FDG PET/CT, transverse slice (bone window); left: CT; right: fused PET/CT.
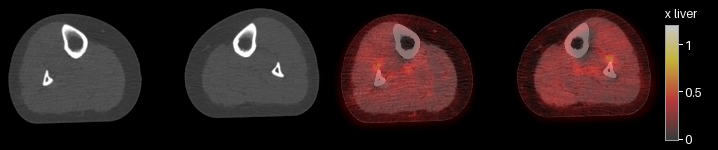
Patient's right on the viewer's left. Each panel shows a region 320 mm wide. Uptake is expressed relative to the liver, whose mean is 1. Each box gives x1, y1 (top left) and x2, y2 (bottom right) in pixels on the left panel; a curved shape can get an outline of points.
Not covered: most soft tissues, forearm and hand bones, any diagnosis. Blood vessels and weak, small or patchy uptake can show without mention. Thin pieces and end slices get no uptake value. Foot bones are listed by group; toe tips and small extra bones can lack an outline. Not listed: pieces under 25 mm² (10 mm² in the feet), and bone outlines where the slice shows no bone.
The slice passes through the lower legs.
Left fibula: x1=271 y1=62 x2=283 y2=77. Right fibula at x1=42 y1=70 x2=52 y2=86. Left tibia, x1=232 y1=23 x2=257 y2=58, about 0.1 x liver. Right tibia, x1=61 y1=24 x2=88 y2=59, about 0.1 x liver.